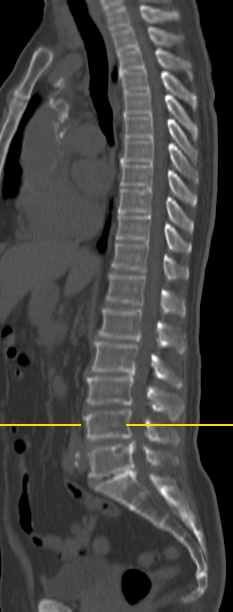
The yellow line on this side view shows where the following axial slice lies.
The line crosses the L4 vertebral body.
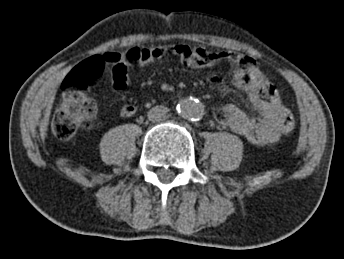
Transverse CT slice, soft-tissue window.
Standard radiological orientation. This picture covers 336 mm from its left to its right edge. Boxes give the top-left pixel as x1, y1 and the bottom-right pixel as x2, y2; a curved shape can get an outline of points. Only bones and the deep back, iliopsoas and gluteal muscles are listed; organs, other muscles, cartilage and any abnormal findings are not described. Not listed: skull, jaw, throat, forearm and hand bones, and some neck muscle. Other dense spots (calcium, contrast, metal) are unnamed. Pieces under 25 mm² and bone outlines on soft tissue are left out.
L4 vertebra at x1=136 y1=124 x2=206 y2=206. Left ilium: x1=250 y1=170 x2=273 y2=185. Left deep back muscles at x1=171 y1=187 x2=230 y2=231. The right deep back muscles are at x1=97 y1=184 x2=160 y2=226. Left psoas at x1=204 y1=132 x2=241 y2=169. The right psoas is at x1=102 y1=124 x2=140 y2=165.